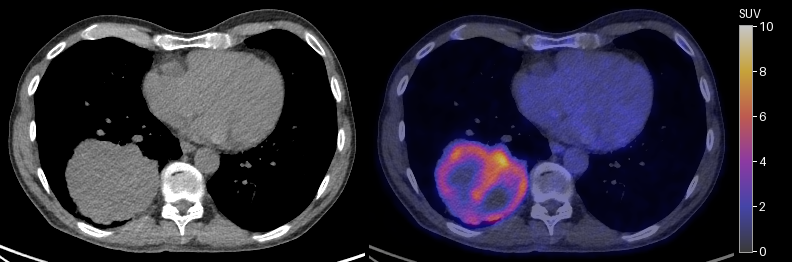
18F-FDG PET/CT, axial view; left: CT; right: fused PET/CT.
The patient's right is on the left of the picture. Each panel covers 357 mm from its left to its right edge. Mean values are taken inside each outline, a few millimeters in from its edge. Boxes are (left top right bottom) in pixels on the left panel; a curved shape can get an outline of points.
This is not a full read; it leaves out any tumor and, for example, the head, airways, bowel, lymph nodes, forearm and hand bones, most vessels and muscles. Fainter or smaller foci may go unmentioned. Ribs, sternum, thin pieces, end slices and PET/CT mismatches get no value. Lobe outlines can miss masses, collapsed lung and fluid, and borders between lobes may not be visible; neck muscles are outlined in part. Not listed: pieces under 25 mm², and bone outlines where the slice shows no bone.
Thoracic level.
Left lower lobe (207 100 336 230): SUVmean 0.5. Right lower lobe, outline 47,73 72,77 125,102 144,102 147,110 178,140 181,155 163,164 153,152 142,149 139,137 128,128 106,123 83,128 72,139 72,153 62,173 66,197 76,212 65,209 43,172 37,139 34,99 39,83, SUVmean 0.4. The right middle lobe is at (47 37 152 101), SUVmean 0.3. The left upper lobe is at (245 29 332 110), SUVmean 0.3. The myocardium is at outline 260,62 273,64 283,73 287,85 286,104 278,123 264,139 253,145 236,147 229,143 230,139 253,134 270,117 277,99 273,75 260,71 215,98 207,107 204,100 233,74, SUVmean 1.4. Left atrium (184 112 226 141): SUVmean 1.8. The right atrium is at (141 65 202 125), SUVmean 1.5. The left ventricle is at (208 72 276 138), SUVmean 1.6. Right ventricle (175 51 261 99): SUVmean 1.4. The aorta is at (194 148 219 173), SUVmean 1.6. Left deep back muscles, (187 222 240 243), SUVmean 0.6. Right deep back muscles (125 221 177 241): SUVmean 0.7. Sternum at (160 34 211 49). Vertebrae (parts of two levels): (174 163 196 172) and (165 194 196 201) and (189 203 201 211) and (164 205 175 211) and outline 164,211 171,212 179,217 201,211 201,216 190,219 184,225 181,233 178,225 172,219 162,216. Right ribs: (82 28 92 39) and (47 43 64 58) and (28 76 38 95) and (30 122 35 141) and (38 169 48 192) and (78 223 110 236). Left ribs at (306 34 324 56) and (331 79 340 102) and (337 130 343 150) and (317 177 328 198) and (253 226 288 241).
An area of increased uptake lies in the chest, right of the midline, covering (67 142 159 226); peak SUV 8.6 in this picture.